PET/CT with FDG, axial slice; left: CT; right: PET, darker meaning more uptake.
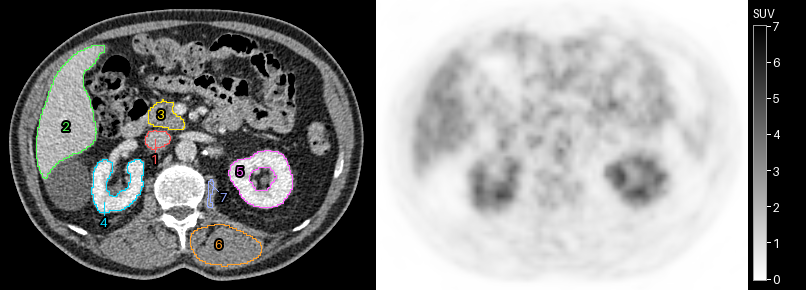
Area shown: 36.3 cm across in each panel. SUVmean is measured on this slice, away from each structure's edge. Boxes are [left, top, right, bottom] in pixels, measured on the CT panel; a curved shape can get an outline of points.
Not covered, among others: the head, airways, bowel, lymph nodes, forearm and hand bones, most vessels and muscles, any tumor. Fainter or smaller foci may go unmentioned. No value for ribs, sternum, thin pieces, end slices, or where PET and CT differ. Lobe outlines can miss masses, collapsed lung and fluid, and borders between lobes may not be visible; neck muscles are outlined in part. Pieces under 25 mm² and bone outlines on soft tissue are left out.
Abdominal level.
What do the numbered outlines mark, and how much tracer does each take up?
1: inferior vena cava, SUVmean 2.3
2: liver, SUVmean 2.6
3: pancreas, SUVmean 1.8
4: right kidney, SUVmean 3.4
5: left kidney, SUVmean 3.3
6: left deep back muscles, SUVmean 0.7
7: left psoas
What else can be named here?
Aorta: [176, 139, 196, 160]; SUVmean 2.4
Right deep back muscles: [104, 228, 176, 264]; SUVmean 0.8
Right psoas: [144, 185, 155, 215]
Vertebra: [154, 167, 204, 207] and outline 193,215 196,215 195,224 184,231 184,246 182,246 176,228 168,226 162,218 172,216 176,221 183,221; SUVmean 1.6
Right rib: [68, 225, 86, 234]
Left ribs: [334, 161, 343, 175] and [294, 221, 309, 229]
On PET there is increased uptake at [239, 168, 248, 184] and [255, 187, 269, 196], in or next to the left kidney (brightest of these: peak SUV 5.0 in this picture). Increased uptake in or close to the right kidney lies at [101, 187, 104, 193] and [119, 188, 133, 199]; brightest of these: peak SUV 4.9 in this picture.